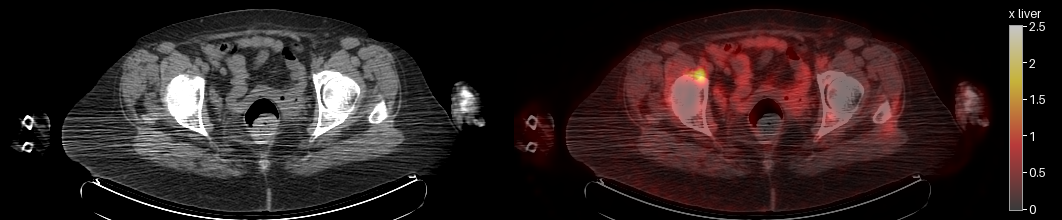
PET/CT with FDG, axial slice; left: CT; right: fused PET/CT.
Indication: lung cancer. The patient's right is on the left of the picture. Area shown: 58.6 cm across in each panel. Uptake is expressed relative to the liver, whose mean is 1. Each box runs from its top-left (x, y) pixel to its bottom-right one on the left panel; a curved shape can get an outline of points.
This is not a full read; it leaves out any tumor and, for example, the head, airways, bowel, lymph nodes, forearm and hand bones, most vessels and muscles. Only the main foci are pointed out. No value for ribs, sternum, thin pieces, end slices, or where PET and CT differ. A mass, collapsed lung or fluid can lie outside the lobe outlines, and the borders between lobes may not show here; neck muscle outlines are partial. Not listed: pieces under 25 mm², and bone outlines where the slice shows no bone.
The slice passes through the pelvis.
| Structure | Location | Uptake |
|---|---|---|
| left external iliac or femoral artery | (317, 57) to (323, 63) | - |
| right external iliac or femoral artery | (195, 58) to (201, 65) | - |
| left external iliac or femoral vein | (311, 60) to (319, 70) | - |
| right external iliac or femoral vein | (201, 63) to (208, 72) | - |
| left gluteus maximus | (287, 124) to (399, 174) | about 0.3 x liver |
| right gluteus maximus | (134, 127) to (240, 177) | about 0.3 x liver |
| left gluteus medius | (382, 78) to (385, 85) | - |
| right gluteus medius | (120, 71) to (146, 122) | about 0.4 x liver |
| left gluteus minimus | (367, 66) to (374, 98) | - |
| right gluteus minimus | (143, 77) to (170, 121) | about 0.4 x liver |
| left iliopsoas muscle | (325, 50) to (351, 70) | about 0.3 x liver |
| right iliopsoas muscle | (166, 51) to (197, 74) | about 0.5 x liver |
| left pelvic bone around the acetabulum | (312, 71) to (347, 138) | about 0.4 x liver |
| right iliac bone and acetabulum | (171, 75) to (206, 135) | about 0.5 x liver |
| left femur | (323, 75) to (359, 114) and (370, 101) to (386, 122) | about 0.1 x liver |
| right femur | (165, 81) to (195, 112) | about 0.3 x liver |